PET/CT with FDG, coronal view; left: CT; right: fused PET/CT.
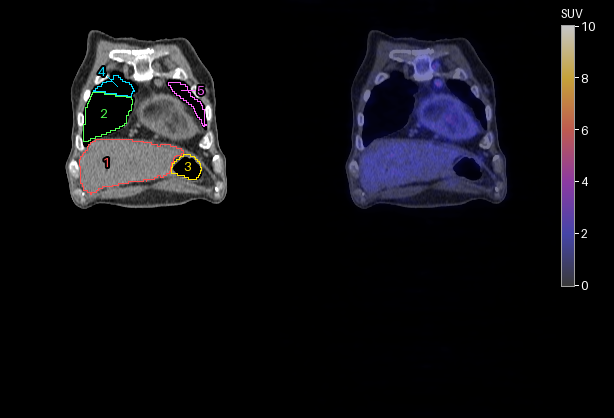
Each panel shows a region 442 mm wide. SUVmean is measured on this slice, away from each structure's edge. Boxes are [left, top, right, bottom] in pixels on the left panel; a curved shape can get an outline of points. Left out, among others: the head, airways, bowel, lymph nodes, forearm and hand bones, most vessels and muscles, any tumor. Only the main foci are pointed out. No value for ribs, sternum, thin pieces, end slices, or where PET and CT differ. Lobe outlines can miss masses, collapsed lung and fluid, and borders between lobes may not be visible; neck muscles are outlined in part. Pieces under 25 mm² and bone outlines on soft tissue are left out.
The plane lies in the front part of the trunk.
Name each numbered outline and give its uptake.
1: liver, mean SUV 1.6
2: middle lobe of the right lung, mean SUV 0.3, well below the liver
3: stomach with its contents, mean SUV 0.5, well below the liver
4: upper lobe of the right lung
5: upper lobe of the left lung
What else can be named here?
Sternum: [132, 49, 152, 80]
Right ribs: [110, 52, 112, 57] and [95, 73, 107, 83] and [83, 92, 89, 100] and [78, 114, 82, 125] and [76, 137, 82, 149] and [69, 161, 76, 168]
Left ribs: [175, 69, 185, 78] and [191, 86, 197, 96] and [205, 107, 210, 119] and [205, 135, 211, 147]
Focal uptake in the chest, left of the midline, at [156, 82, 159, 85]: SUV up to 2.8 here.